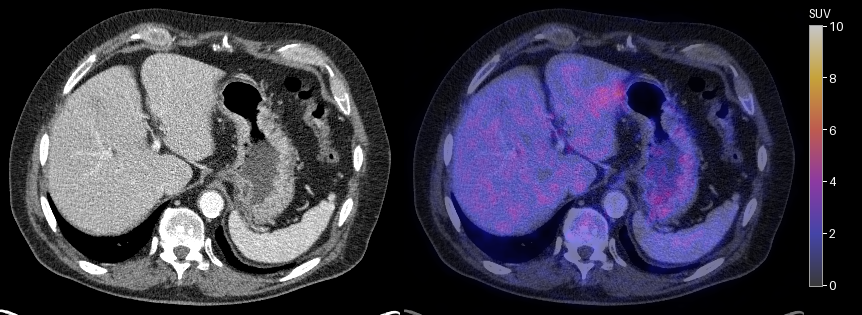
FDG PET/CT, transverse slice; left: CT; right: fused PET/CT.
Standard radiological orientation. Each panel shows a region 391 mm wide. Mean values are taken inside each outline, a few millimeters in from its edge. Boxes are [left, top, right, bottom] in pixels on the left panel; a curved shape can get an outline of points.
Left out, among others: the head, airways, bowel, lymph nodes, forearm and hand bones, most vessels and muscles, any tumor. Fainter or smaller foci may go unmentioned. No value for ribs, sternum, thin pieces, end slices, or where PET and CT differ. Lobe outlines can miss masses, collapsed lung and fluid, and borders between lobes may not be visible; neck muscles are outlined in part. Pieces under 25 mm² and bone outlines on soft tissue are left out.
Level of the lung bases and upper abdomen.
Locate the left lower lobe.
Outline 220,228 228,243 228,249 243,265 263,270 278,268 263,272 238,269 229,262 218,244 217,230.
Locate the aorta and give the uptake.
At [198, 191, 223, 216]; SUVmean about 1.6.
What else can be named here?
Left deep back muscles: [184, 268, 248, 293]; SUVmean about 0.8
Stomach: [217, 79, 296, 224]; SUVmean about 1.9; in or next to it: peak SUV 4.8 in this picture
Vertebrae (parts of two levels): [160, 208, 203, 259] and [161, 257, 189, 278] and [198, 263, 208, 269]
Left ribs: [337, 94, 350, 115] and [354, 148, 362, 170] and [338, 199, 351, 225] and [204, 239, 223, 267] and [280, 259, 317, 281]
Inferior vena cava: [157, 182, 169, 195]
Spleen: [229, 200, 334, 262]; SUVmean about 1.8
Right ribs: [64, 57, 92, 93] and [41, 136, 48, 164] and [41, 197, 56, 232] and [150, 238, 158, 253] and [81, 262, 106, 273]
Right deep back muscles: [117, 263, 174, 286]; SUVmean about 0.9
Right lower lobe: outline 50,200 69,225 93,237 122,236 145,222 161,205 163,207 143,246 122,261 107,262 89,258 73,246 53,215; SUVmean about 0.8
Portal and splenic vein: [150, 136, 160, 152]
Liver: [49, 54, 223, 233]; SUVmean about 2.3